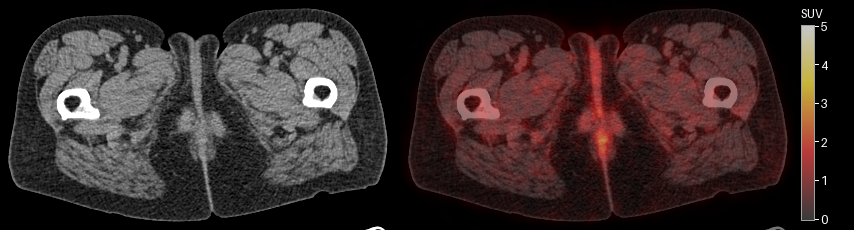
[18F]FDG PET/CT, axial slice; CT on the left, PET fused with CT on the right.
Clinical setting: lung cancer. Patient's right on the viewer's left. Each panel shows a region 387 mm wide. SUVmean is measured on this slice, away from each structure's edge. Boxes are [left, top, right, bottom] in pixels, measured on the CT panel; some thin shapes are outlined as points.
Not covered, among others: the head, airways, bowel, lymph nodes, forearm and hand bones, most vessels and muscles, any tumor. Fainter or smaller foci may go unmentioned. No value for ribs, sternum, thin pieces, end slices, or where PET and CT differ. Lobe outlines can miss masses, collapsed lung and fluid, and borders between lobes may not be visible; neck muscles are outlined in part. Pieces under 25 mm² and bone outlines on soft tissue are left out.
Level of the upper thighs, below the pelvic bones.
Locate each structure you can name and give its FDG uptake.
Left gluteus maximus [272, 124, 352, 180]: mean SUV 0.5. Right gluteus maximus [56, 136, 160, 196]: mean SUV 0.5. Left femur, [302, 77, 337, 107], mean SUV 0.7. Right femur, [57, 88, 99, 119], mean SUV 0.9.